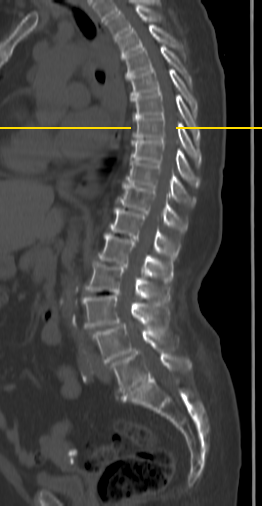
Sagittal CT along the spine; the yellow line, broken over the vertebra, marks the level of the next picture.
The line crosses the T8 vertebral body.
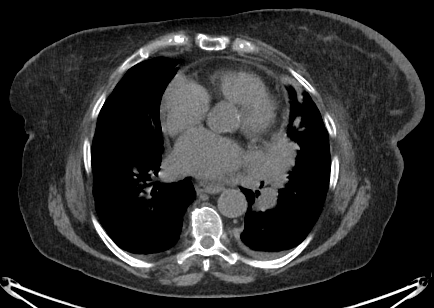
Transverse CT slice, soft-tissue window.
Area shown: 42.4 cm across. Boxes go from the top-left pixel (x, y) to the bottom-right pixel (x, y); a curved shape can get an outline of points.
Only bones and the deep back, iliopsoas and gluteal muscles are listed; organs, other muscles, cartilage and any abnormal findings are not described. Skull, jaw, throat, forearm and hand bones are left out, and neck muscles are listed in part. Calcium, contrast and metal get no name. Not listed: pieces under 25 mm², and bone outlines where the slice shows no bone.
The part of T7 is at (203, 259) to (208, 268). T8 vertebra: (177, 207) to (235, 263). Left 5th rib at (292, 72) to (315, 94). The left 6th rib is at (326, 117) to (335, 137). Left 7th rib at (330, 160) to (338, 190). The left 8th rib is at outline (305, 243) (294, 257) (278, 267) (259, 267) (241, 260) (242, 257) (256, 261) (278, 260). Right 5th rib: (118, 53) to (143, 72). Right 6th rib at (92, 96) to (103, 119). Right 7th rib: (84, 142) to (90, 174). The right 8th rib is at outline (95, 223) (126, 255) (153, 265) (135, 266) (118, 257) (100, 236). The sternum is at (199, 35) to (225, 49). The left deep back muscles are at (211, 258) to (244, 275). Right deep back muscles: (165, 257) to (201, 275).